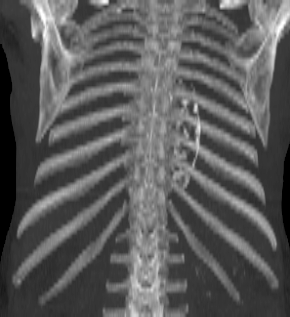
CT, coronal projection of the back half of the rib cage (maximum intensity).
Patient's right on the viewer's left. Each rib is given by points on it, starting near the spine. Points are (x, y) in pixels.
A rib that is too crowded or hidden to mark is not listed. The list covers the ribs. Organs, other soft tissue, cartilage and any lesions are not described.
Right 1st rib: (116, 2)
Left 1st rib: (194, 1)
Right 2nd rib: (136, 5) (94, 18)
Left 2nd rib: (194, 10) (217, 15) (234, 28)
Right 3rd rib: (136, 17) (115, 17) (93, 27)
Left 3rd rib: (194, 24) (214, 27) (234, 37)
Right 4th rib: (135, 33) (114, 33) (94, 36)
Left 4th rib: (193, 37) (212, 45)
Right 5th rib: (133, 46) (112, 48) (90, 57)
Left 5th rib: (190, 56) (210, 62) (229, 72)
Right 6th rib: (130, 65) (109, 68) (87, 74)
Left 6th rib: (187, 72) (207, 80) (226, 91)
Right 7th rib: (127, 85) (106, 89) (84, 97)
Left 7th rib: (184, 94) (204, 101) (224, 114)
Right 8th rib: (124, 110) (103, 115) (81, 124)
Left 8th rib: (182, 114) (202, 126) (221, 137)
Right 9th rib: (122, 135) (100, 143) (78, 155)
Left 9th rib: (180, 137) (200, 151) (220, 166)
Right 10th rib: (120, 160) (99, 175) (77, 189)
Left 10th rib: (178, 162) (199, 177) (219, 192)
Right 11th rib: (119, 187) (98, 205) (77, 222)
Left 11th rib: (177, 189) (198, 208) (218, 226)
Right 12th rib: (118, 217) (97, 246) (76, 266)
Left 12th rib: (177, 217) (197, 248) (218, 270)